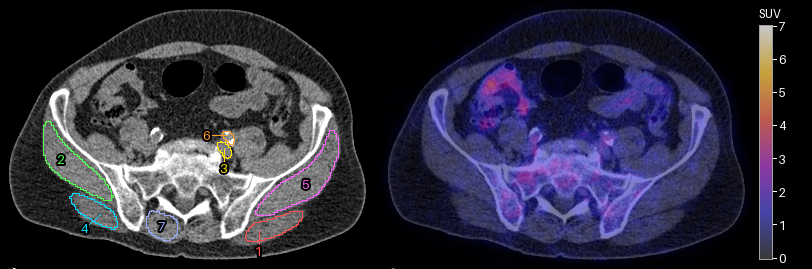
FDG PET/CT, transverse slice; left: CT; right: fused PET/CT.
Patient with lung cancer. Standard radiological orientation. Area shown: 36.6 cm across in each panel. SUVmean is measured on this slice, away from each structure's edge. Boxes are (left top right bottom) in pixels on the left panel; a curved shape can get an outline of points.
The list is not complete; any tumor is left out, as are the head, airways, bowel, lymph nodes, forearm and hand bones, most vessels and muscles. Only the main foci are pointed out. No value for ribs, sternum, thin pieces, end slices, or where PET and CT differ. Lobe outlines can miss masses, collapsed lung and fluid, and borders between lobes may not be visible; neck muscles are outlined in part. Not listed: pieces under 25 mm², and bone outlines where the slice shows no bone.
The slice passes through the pelvis.
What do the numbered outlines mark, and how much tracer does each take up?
1: left gluteus maximus, mean SUV 0.6
2: right gluteus medius, mean SUV 0.6
3: left iliac vein
4: right gluteus maximus, mean SUV 0.6
5: left gluteus medius, mean SUV 0.6
6: left iliac artery
7: right paraspinal muscles, mean SUV 0.6
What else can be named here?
Right iliac artery: (151 128 162 141)
Right iliac vein: (143 139 156 153)
Left paraspinal muscles: (189 216 216 241); mean SUV 0.7
Left iliopsoas muscle: (234 116 311 173); mean SUV 0.8
Right iliopsoas muscle: (72 119 148 161); mean SUV 0.9
Left iliac bone: outline 314,104 330,110 316,150 304,163 278,178 257,199 241,232 223,238 220,225 226,211 235,199 245,194 252,176 271,178 296,164 308,152 312,140 311,105; mean SUV 1.5
Right iliac bone: outline 63,87 68,88 65,120 71,135 100,161 122,164 122,178 142,205 144,218 139,229 129,229 121,220 117,199 105,174 58,127 52,115 51,96; mean SUV 1.6
Sacrum: (125 150 250 209) and outline 158,198 165,199 182,215 187,215 197,205 207,201 208,214 206,212 192,215 185,223 181,217 170,210 158,209 160,206; mean SUV 1.8